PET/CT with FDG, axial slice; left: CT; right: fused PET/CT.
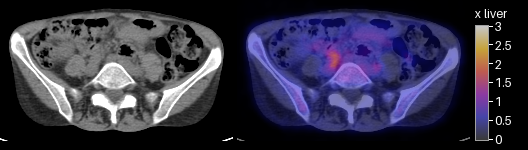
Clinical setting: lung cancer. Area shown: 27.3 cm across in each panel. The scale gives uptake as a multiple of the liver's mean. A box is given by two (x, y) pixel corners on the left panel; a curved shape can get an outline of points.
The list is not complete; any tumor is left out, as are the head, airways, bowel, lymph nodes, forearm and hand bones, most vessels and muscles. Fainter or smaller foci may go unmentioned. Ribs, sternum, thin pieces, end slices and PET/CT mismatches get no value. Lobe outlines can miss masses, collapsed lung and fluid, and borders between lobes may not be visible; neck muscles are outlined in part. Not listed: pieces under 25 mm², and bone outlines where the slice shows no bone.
Level of the iliac crests.
Outlined structures:
- Left iliac artery: (129, 59)-(135, 63)
- Right iliac artery: (89, 55)-(98, 61)
- Left iliac vein: (119, 60)-(139, 76)
- Right iliac vein: (86, 62)-(96, 75)
- Left deep back muscles: (119, 110)-(148, 130); mean uptake 0.3 times the liver's
- Right deep back muscles: (75, 104)-(108, 129); mean uptake 0.3 times the liver's
- Left gluteus medius: outline (209, 73) (213, 77) (203, 93) (184, 110) (172, 113) (179, 99); mean uptake 0.3 times the liver's
- Right gluteus medius: outline (18, 60) (46, 89) (55, 103) (55, 108) (49, 107) (34, 92) (20, 70); mean uptake 0.3 times the liver's
- Left psoas: (140, 54)-(161, 79); mean uptake 0.3 times the liver's
- Left iliacus: (166, 79)-(184, 87)
- Right psoas: (65, 55)-(84, 75); mean uptake 0.3 times the liver's
- Right iliacus: (38, 67)-(62, 83)
- Left ilium: outline (216, 48) (220, 50) (218, 66) (186, 90) (173, 104) (167, 116) (155, 123) (154, 113) (164, 91) (188, 80) (201, 69) (211, 51); mean uptake 0.6 times the liver's
- Right ilium: outline (15, 32) (22, 37) (28, 56) (36, 68) (63, 89) (72, 113) (70, 121) (59, 111) (48, 89) (13, 51) (11, 37); mean uptake 0.7 times the liver's
- Sacrum: (90, 95)-(97, 102) and (128, 96)-(135, 101) and (150, 93)-(155, 97)
- Vertebra: (90, 63)-(133, 88) and outline (101, 97) (113, 105) (126, 99) (131, 103) (131, 106) (118, 108) (114, 113) (115, 122) (113, 122) (111, 120) (111, 112) (106, 107) (96, 103); mean uptake 0.8 times the liver's